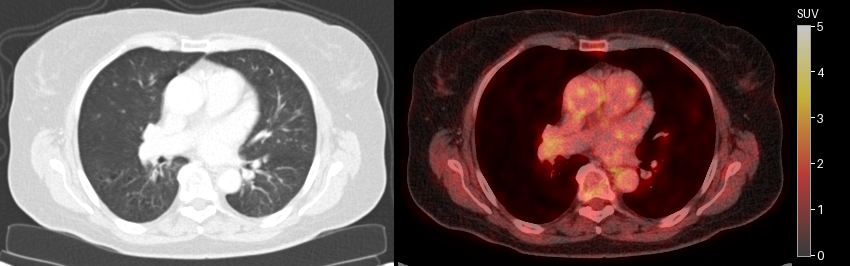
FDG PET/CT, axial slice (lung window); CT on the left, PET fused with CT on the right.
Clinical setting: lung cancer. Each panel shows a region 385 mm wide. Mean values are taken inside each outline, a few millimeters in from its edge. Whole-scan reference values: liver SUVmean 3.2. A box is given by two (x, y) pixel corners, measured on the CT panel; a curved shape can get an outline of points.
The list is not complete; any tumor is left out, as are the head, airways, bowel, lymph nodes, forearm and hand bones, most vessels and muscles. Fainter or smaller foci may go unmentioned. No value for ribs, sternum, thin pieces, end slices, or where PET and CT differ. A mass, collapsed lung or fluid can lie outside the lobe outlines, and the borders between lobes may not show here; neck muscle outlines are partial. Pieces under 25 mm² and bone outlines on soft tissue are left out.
Chest.
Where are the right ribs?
Outline (118, 51) (117, 55) (102, 66) (92, 77) (92, 80) (84, 90) (76, 113) (76, 102) (85, 79) (98, 65) (114, 56) and (79, 173)-(98, 206) and (116, 221)-(146, 232).
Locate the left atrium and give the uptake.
At (196, 125)-(235, 156); SUVmean 1.7, below the liver.
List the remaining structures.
Right middle lobe: (118, 124)-(148, 156)
Left lower lobe: (225, 153)-(312, 217); SUVmean 0.6, well below the liver
Right upper lobe: (78, 47)-(203, 164); SUVmean 0.4, well below the liver
Left upper lobe: (205, 48)-(315, 160); SUVmean 0.5, well below the liver
Pulmonary artery: (205, 71)-(240, 113) and (149, 133)-(189, 155); SUVmean 1.9, below the liver
Right scapula: (50, 159)-(91, 211)
Left scapula: (300, 162)-(342, 213)
Left ribs: (273, 51)-(314, 100) and (302, 157)-(318, 193) and (261, 210)-(289, 226)
Vertebra: (179, 165)-(214, 201) and (181, 208)-(215, 221); SUVmean 2.0
Left deep back muscles: (205, 216)-(237, 235); SUVmean 0.8
Aorta: (165, 76)-(203, 113) and (216, 168)-(240, 192); SUVmean 1.9, below the liver
Right lower lobe: (82, 156)-(188, 223); SUVmean 0.5, well below the liver
Right deep back muscles: (165, 218)-(195, 235); SUVmean 1.1
Sternum: (181, 39)-(210, 50)